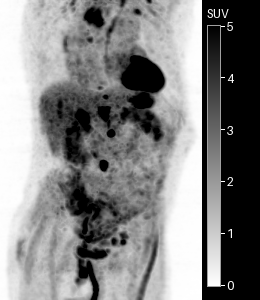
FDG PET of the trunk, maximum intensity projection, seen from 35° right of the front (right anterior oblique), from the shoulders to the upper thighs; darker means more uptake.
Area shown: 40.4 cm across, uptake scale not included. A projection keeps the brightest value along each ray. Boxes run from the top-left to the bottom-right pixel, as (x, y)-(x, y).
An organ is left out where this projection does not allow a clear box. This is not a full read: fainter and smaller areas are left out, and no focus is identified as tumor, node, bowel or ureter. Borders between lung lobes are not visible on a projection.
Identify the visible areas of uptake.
The heart is at (102, 47)-(166, 96), peak over SUV 5, where the scale ends. Liver (38, 83)-(140, 159): projected value about SUV 3.5. Left kidney (115, 104)-(167, 144): peak over SUV 5, where the scale ends. Right kidney, (55, 113)-(96, 177), peak over SUV 5, where the scale ends. The urinary bladder is at (73, 239)-(109, 278), peak over SUV 5, where the scale ends.
A focus of increased uptake lies over the spine, at (96, 104)-(111, 115); peak over SUV 5, where the scale ends. Focal uptake over the spine, at (98, 160)-(109, 171): peak over SUV 5, where the scale ends. A focus of increased uptake lies over the spine, at (106, 128)-(115, 137); peak over SUV 5, where the scale ends. Focal uptake in the region below the hip bones, right of the midline, at (89, 277)-(99, 299): peak over SUV 5, where the scale ends. A focus of increased uptake lies over the spine, at (83, 7)-(105, 27); peak over SUV 5, where the scale ends. Focal uptake over the spine, at (102, 94)-(108, 99): peak over SUV 5, where the scale ends. At the edge of a vertebra, degenerative change or muscle can take up FDG; infection, inflammation or a tumor can look the same.
Further areas of uptake project over the abdomen or pelvis at (69, 184)-(92, 216), (73, 107)-(91, 124), (88, 200)-(104, 222), (77, 257)-(88, 279), (81, 216)-(90, 234) and (83, 229)-(95, 243); brightest of these: peak over SUV 5, where the scale ends.